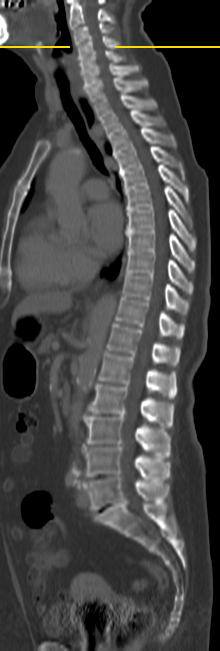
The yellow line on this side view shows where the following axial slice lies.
The slice is at C4.
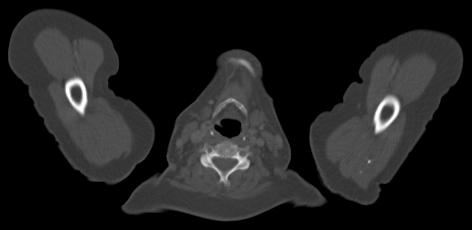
Transverse CT slice, bone window.
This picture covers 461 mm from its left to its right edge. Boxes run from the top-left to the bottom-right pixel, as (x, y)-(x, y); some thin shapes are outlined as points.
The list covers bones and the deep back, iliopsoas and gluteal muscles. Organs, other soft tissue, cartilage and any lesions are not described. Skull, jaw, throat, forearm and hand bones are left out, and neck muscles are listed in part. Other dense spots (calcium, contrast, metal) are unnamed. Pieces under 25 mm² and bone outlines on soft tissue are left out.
Structures:
- C4 vertebra: (200, 143)-(250, 185)
- Left humerus: (372, 95)-(399, 135)
- Right humerus: (65, 77)-(87, 116)